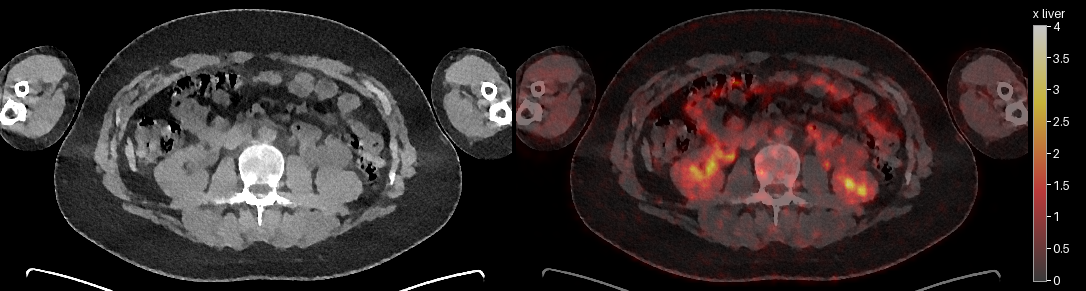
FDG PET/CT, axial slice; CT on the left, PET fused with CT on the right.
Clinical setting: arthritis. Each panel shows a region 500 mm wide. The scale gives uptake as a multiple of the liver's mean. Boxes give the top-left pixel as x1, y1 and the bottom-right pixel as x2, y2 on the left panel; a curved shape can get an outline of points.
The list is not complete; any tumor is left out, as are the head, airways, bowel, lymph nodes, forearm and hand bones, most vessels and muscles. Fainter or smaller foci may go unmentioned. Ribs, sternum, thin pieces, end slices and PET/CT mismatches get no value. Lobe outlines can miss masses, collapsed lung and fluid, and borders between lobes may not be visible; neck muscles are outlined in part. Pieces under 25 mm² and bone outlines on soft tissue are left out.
Abdomen.
| Structure | Location | Uptake |
|---|---|---|
| left kidney | x1=316 y1=166 x2=361 y2=200 | mean uptake 1.6 times the liver's |
| right kidney | x1=153 y1=146 x2=206 y2=196 | mean uptake 1.3 times the liver's |
| liver | x1=126 y1=143 x2=132 y2=165 | - |
| aorta | x1=258 y1=125 x2=275 y2=140 | mean uptake 0.8 times the liver's |
| inferior vena cava | x1=227 y1=132 x2=248 y2=148 | - |
| left deep back muscles | x1=264 y1=207 x2=333 y2=246 | mean uptake 0.2 times the liver's |
| right deep back muscles | x1=186 y1=209 x2=256 y2=246 | mean uptake 0.2 times the liver's |
| left psoas | x1=284 y1=156 x2=310 y2=195 | mean uptake 0.2 times the liver's |
| right psoas | x1=212 y1=158 x2=236 y2=192 | mean uptake 0.2 times the liver's |
| vertebra | x1=238 y1=143 x2=284 y2=185 and outline 245,192 254,195 259,200 269,194 275,195 274,202 261,207 260,228 258,225 258,207 245,200 | mean uptake 0.9 times the liver's |
| left rib | x1=391 y1=173 x2=394 y2=183 | - |
On PET there is increased uptake at x1=328 y1=178 x2=339 y2=189 and x1=341 y1=185 x2=349 y2=195, in or next to the left kidney (highest among them: peak uptake 3.3 times the liver's mean). On PET there is increased uptake at x1=174 y1=166 x2=187 y2=178, x1=190 y1=156 x2=200 y2=176 and x1=200 y1=151 x2=218 y2=159, in or next to the right kidney (highest among them: peak uptake 3.1 times the liver's mean).